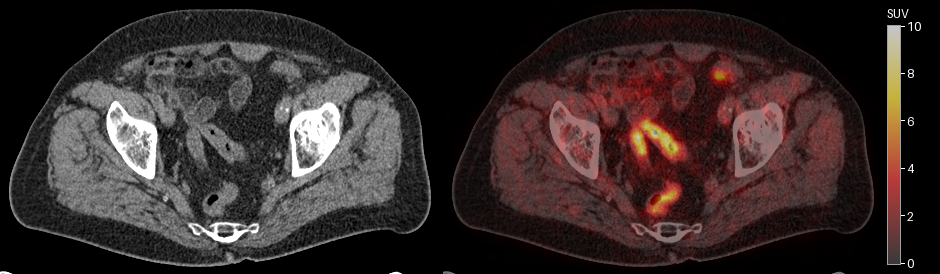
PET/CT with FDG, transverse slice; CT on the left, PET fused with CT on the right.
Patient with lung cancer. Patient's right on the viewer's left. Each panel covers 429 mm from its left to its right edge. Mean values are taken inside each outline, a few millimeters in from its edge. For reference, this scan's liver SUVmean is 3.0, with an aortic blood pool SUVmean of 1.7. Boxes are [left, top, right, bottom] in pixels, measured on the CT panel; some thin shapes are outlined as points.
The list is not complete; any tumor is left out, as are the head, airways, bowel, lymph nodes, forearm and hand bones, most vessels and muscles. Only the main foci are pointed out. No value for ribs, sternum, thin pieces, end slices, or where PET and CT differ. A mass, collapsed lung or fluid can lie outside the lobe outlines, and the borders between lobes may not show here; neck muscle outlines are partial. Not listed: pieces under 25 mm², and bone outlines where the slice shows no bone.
The slice passes through the pelvis.
Outlined structures:
- Left external iliac or femoral artery: [282, 93, 292, 109]
- Right external iliac or femoral artery: [150, 92, 163, 109]
- Left external iliac or femoral vein: [275, 101, 287, 123]
- Right external iliac vein: [159, 104, 174, 125]
- Left gluteus maximus: [259, 170, 391, 242]; SUVmean 0.9
- Right gluteus maximus: [56, 178, 189, 242]; SUVmean 0.8
- Left gluteus medius: [344, 104, 398, 171]; SUVmean 1.3
- Right gluteus medius: [50, 120, 101, 180]; SUVmean 1.1
- Left gluteus minimus: outline 359,101 366,101 371,109 357,140 340,162 325,168; SUVmean 0.9
- Right gluteus minimus: outline 84,112 92,113 104,140 117,150 126,166 111,162 91,146 79,120; SUVmean 1.2
- Left iliopsoas: [295, 76, 361, 108]; SUVmean 1.4
- Right iliopsoas: [88, 86, 154, 120]; SUVmean 1.3
- Left ilium and acetabulum: [290, 103, 338, 175]; SUVmean 1.1
- Right ilium: [107, 103, 157, 179]; SUVmean 1.4
- Sacrum: [188, 223, 258, 242]; SUVmean 0.6
There is also increased uptake at [271, 71, 283, 80] (peak SUV 6.7 in this picture), outside the named organs. Uptake is also increased at [188, 119, 236, 156] and [208, 189, 233, 212] (brightest of these: peak above SUV 10, the top of the scale).